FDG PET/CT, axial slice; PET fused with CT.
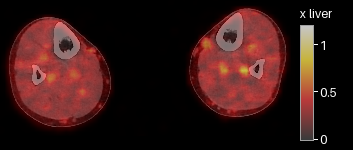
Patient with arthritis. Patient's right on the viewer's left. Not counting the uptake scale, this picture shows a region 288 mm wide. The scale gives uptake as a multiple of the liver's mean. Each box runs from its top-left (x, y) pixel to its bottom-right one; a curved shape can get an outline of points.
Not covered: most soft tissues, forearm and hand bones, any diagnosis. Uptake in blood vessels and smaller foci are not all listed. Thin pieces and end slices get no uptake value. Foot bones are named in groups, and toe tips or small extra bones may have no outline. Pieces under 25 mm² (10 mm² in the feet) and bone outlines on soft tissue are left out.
Lower legs.
[{"structure": "left fibula", "location": "(249, 58) to (264, 79)"}, {"structure": "right fibula", "location": "(31, 64) to (45, 85)"}, {"structure": "left tibia", "location": "(217, 12) to (244, 53)", "uptake": "mean uptake 0.1 times the liver's"}, {"structure": "right tibia", "location": "(53, 21) to (79, 60)", "uptake": "mean uptake 0.1 times the liver's"}]